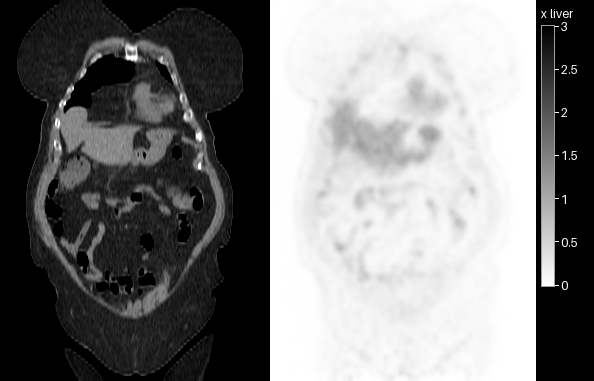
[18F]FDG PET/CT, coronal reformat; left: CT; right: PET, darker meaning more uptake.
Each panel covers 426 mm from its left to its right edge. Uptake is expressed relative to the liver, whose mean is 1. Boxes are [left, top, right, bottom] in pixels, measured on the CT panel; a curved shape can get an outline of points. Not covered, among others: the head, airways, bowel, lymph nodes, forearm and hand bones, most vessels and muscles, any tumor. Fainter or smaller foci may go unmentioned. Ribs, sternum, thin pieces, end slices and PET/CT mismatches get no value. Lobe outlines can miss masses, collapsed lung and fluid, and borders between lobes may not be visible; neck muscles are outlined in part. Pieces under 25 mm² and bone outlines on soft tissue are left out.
The plane lies in the front part of the trunk.
Liver [61, 106, 139, 165]: mean uptake on this slice 0.9 times the whole liver's mean. Right middle lobe [64, 81, 99, 108]: mean uptake 0.3 times the liver's. Left upper lobe: [158, 66, 170, 80]. The right upper lobe is at [82, 56, 132, 83], mean uptake 0.2 times the liver's. The stomach is at [130, 131, 171, 165], mean uptake 0.8 times the liver's. Myocardium: [164, 100, 172, 108]. The right ventricle is at [133, 81, 164, 121], mean uptake 0.8 times the liver's. Sternum at [125, 44, 137, 61]. The right ribs are at [81, 69, 85, 77] and [67, 87, 73, 93] and [59, 100, 64, 108] and [55, 119, 59, 127] and [54, 141, 60, 149]. The left ribs are at [180, 94, 186, 102] and [185, 109, 191, 118] and [196, 131, 201, 133].